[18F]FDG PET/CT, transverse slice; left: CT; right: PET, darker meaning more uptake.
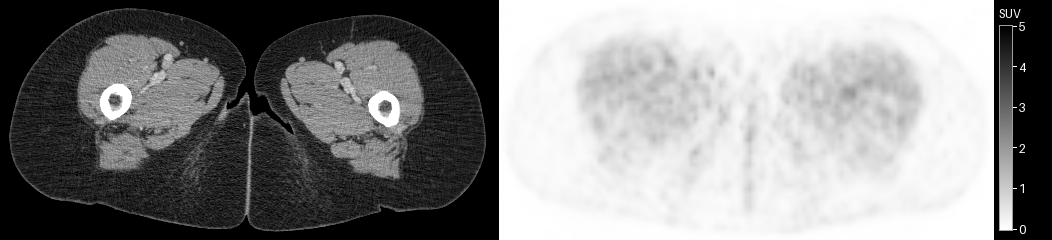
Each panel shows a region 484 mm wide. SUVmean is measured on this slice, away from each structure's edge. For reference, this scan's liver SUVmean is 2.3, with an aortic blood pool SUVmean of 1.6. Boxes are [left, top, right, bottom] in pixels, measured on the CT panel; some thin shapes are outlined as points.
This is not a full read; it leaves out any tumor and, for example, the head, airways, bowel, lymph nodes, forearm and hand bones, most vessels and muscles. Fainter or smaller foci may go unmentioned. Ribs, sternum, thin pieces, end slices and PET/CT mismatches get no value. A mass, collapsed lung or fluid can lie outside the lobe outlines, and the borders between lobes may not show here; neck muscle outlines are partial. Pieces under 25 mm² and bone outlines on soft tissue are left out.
Upper thighs.
Anatomy and uptake:
- Left gluteus maximus: [354, 140, 398, 171]; SUVmean 0.7
- Right gluteus maximus: [102, 135, 144, 165]; SUVmean 0.6
- Left femur: [368, 91, 399, 126]; SUVmean 1.0
- Right femur: [100, 83, 131, 119]; SUVmean 1.0